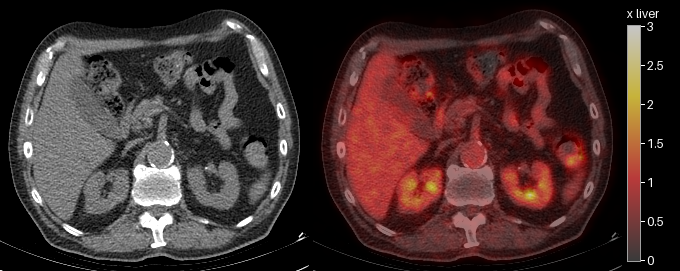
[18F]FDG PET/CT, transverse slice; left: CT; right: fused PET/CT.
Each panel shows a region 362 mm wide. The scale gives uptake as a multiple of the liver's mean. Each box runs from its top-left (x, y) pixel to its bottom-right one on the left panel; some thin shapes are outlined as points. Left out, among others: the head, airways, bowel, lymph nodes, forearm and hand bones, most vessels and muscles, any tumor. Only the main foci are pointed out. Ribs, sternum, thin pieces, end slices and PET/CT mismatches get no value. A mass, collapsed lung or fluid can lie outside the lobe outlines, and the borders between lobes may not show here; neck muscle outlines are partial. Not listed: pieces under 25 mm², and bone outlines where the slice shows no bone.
Abdomen.
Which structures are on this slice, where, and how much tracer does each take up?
Left adrenal gland: (194, 139) to (199, 142). Gallbladder (72, 79) to (108, 130): mean uptake 0.7 times the liver's. Left kidney, (187, 163) to (239, 208), mean uptake 1.3 times the liver's. Right kidney, (84, 169) to (129, 213), mean uptake 1.4 times the liver's. The liver is at (34, 50) to (115, 219), mean uptake on this slice 1.1 times the whole liver's mean. Pancreas, (131, 95) to (163, 128), mean uptake 0.6 times the liver's. Spleen at (249, 173) to (270, 204). The aorta is at (148, 142) to (173, 167), mean uptake 0.8 times the liver's. Inferior vena cava at (126, 139) to (136, 147). Left deep back muscles, (165, 222) to (226, 247), mean uptake 0.4 times the liver's. Right deep back muscles (89, 225) to (150, 249): mean uptake 0.4 times the liver's. Vertebrae (parts of two levels): (132, 167) to (180, 205) and (138, 213) to (147, 225) and (144, 216) to (170, 247). Right ribs: (25, 109) to (32, 125) and (24, 142) to (31, 157) and (32, 190) to (40, 203) and (63, 224) to (82, 235). Left ribs at (277, 104) to (284, 118) and (281, 141) to (286, 155) and (271, 183) to (279, 197) and (237, 217) to (251, 227) and (201, 220) to (207, 223).
On PET there is increased uptake at (213, 191) to (220, 198), in or next to the left kidney (peak uptake 2.6 times the liver's mean). On PET there is increased uptake at (115, 184) to (121, 189), in or next to the right kidney (peak uptake 2.2 times the liver's mean).